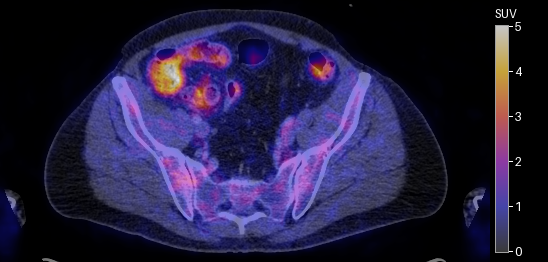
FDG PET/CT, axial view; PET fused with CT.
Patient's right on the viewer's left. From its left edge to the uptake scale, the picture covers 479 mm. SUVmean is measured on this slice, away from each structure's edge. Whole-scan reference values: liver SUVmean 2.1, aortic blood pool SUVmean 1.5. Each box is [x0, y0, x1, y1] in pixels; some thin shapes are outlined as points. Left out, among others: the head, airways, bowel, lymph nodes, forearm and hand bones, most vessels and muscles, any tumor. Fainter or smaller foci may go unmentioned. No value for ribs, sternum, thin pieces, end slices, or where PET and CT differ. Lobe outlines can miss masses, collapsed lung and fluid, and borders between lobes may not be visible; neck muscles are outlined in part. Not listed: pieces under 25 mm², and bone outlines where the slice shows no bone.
Pelvic level.
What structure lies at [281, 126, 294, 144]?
Left iliac vein.
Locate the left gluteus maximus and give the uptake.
Outline 387,174 400,177 399,190 391,198 338,216 314,232 303,235 292,232 321,203; mean SUV 0.5.
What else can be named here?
Right gluteus medius: outline 96,105 105,111 117,142 157,172 163,180 165,192 150,192 128,176 107,173 90,164 86,155 86,132 90,112; mean SUV 0.6
Right iliac artery: [192, 114, 200, 124]
Sacrum: [187, 157, 299, 233]; mean SUV 1.3
Right iliac vein: [195, 122, 208, 136]
Left gluteus minimus: outline 370,85 376,88 379,98 365,135 337,155 340,146 357,127 364,92; mean SUV 0.8
Left paraspinal muscles: [250, 220, 276, 235]; mean SUV 0.8
Right gluteus maximus: outline 92,174 128,183 176,211 196,229 197,235 175,232 148,216 110,204 93,190 90,184; mean SUV 0.5
Left iliopsoas muscle: [293, 76, 356, 147]; mean SUV 0.9
Left iliac artery: [284, 117, 292, 125]
Right gluteus minimus: outline 110,92 114,94 123,122 151,156 151,161 127,147 116,135 107,108; mean SUV 1.0
Right iliopsoas muscle: [133, 86, 191, 147]; mean SUV 0.9
Right paraspinal muscles: [206, 217, 236, 236]; mean SUV 0.8
Right iliac bone: outline 116,76 125,79 146,128 164,145 179,149 185,157 183,164 192,185 191,218 186,218 175,204 158,160 127,127 123,106 113,88 112,80; mean SUV 1.5
Left iliac bone: outline 361,72 369,74 369,81 363,92 356,127 329,156 311,204 299,218 293,218 292,189 295,172 300,167 298,156 325,142 337,128; mean SUV 1.4
Left gluteus medius: outline 381,97 385,97 393,109 400,143 399,161 391,167 352,179 333,192 321,193 327,177 347,152 369,135; mean SUV 0.7
There is increased uptake outside the named organs at [162, 62, 180, 90] (peak above the display maximum of SUV 5).